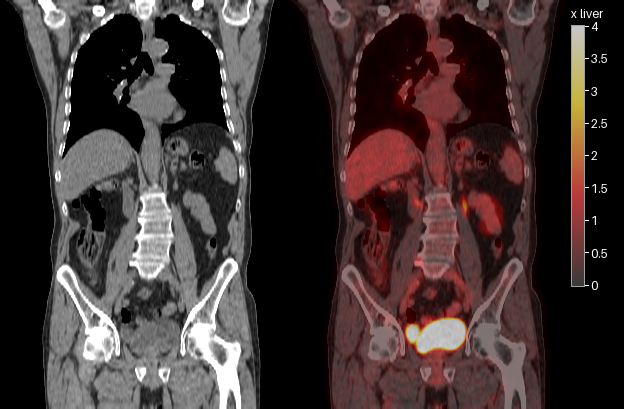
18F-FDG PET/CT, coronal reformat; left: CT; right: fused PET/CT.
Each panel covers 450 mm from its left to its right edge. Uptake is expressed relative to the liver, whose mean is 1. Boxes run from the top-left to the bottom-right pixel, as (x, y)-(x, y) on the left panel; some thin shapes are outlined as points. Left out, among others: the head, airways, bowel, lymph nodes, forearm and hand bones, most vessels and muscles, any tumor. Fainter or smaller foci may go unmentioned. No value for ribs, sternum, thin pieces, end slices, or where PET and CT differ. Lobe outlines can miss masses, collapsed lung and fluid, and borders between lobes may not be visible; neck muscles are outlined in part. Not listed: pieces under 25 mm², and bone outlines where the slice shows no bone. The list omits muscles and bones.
The plane lies in the middle of the trunk.
Left adrenal gland at (171, 159)-(175, 174). Right adrenal gland at (127, 156)-(134, 168). Urinary bladder, (121, 322)-(178, 352), peak over 4 x liver, where the scale ends. Liver, (61, 131)-(131, 199), here 1.1 times the whole liver's mean. Left lower lobe outline (198, 97) (214, 97) (215, 100) (221, 100) (226, 127) (224, 124) (215, 124) (214, 121) (193, 121) (192, 124) (184, 124) (183, 127) (178, 127) (177, 130) (171, 130) (162, 139) (163, 125) (177, 125) (178, 122) (182, 122) (187, 115) (186, 106) (193, 103): mean uptake 0.2 times the liver's. Right lower lobe (64, 97)-(143, 152): mean uptake 0.3 times the liver's. The right middle lobe is at (71, 87)-(114, 105). The left upper lobe is at (156, 16)-(221, 105), mean uptake 0.2 times the liver's. The right upper lobe is at (71, 16)-(142, 96), mean uptake 0.2 times the liver's. Spleen (214, 147)-(236, 183): mean uptake 0.7 times the liver's. Stomach (167, 137)-(187, 155): mean uptake 0.8 times the liver's. Myocardium: (175, 112)-(183, 121). The left atrium is at (132, 84)-(172, 118), mean uptake 0.8 times the liver's. Aorta (140, 125)-(160, 180) and (151, 37)-(167, 52): mean uptake 0.8 times the liver's. The left iliac artery is at outline (168, 275) (173, 275) (175, 280) (178, 281) (181, 292) (183, 293) (183, 302) (179, 290) (176, 289) (176, 287) (173, 286) (173, 284) (170, 283) (170, 281) (168, 280). The right iliac artery is at (121, 284)-(131, 296). Left iliac vein at (158, 269)-(169, 280) and (178, 300)-(183, 311). Right iliac vein: (124, 272)-(135, 286) and (114, 297)-(120, 314). Portal and splenic vein: (181, 165)-(186, 168). The pulmonary artery is at (156, 66)-(172, 74) and (121, 84)-(128, 90), mean uptake 0.8 times the liver's.
Further areas of uptake in the abdomen or pelvis: (178, 200)-(181, 211); peak uptake 2.5 times the liver's mean.